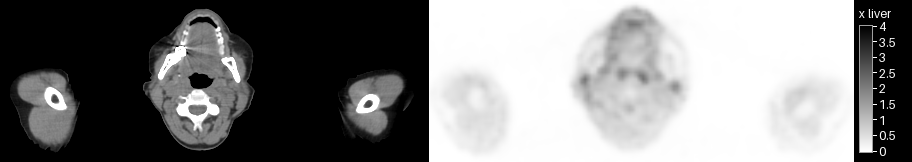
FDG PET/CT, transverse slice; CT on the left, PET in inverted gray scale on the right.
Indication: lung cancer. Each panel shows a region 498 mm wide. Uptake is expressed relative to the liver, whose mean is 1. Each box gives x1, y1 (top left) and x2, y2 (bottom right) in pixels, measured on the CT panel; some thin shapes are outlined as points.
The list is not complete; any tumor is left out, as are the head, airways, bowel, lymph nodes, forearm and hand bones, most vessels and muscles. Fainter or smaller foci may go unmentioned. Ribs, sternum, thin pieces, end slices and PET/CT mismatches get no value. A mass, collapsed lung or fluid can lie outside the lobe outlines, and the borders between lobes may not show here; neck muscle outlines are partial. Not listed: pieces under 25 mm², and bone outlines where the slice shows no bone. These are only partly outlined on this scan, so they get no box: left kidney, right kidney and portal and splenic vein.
Level of the upper cervical spine.
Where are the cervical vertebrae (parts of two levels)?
At x1=192 y1=90 x2=203 y2=95 and outline 188,95 195,101 202,100 205,95 208,101 218,108 217,113 208,113 202,120 201,130 195,130 193,121 177,111 178,106 186,101 180,97.
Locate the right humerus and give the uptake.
At x1=45 y1=87 x2=65 y2=109; about 0.4 x liver.
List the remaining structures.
Left humerus: x1=357 y1=94 x2=379 y2=112; about 0.5 x liver
There is a focus of increased uptake at the level of the upper neck, over 4 cm in front of the spine, near the midline (up to 2.1 x liver), at x1=180 y1=17 x2=222 y2=41. Focal uptake at the level of the upper neck, left of the midline, in front of the spine, at x1=205 y1=70 x2=220 y2=83: up to 2.1 x liver. A focus of increased uptake lies at the level of the upper neck, far right of the midline, at x1=151 y1=74 x2=160 y2=88; up to 2.1 x liver. A focus of increased uptake lies at the level of the upper neck, near the midline, in front of the spine, at x1=188 y1=68 x2=201 y2=79; up to 1.9 x liver. Focal uptake at the level of the upper neck, far left of the midline, at x1=242 y1=83 x2=249 y2=90: up to 1.7 x liver. There is a focus of increased uptake at the level of the upper neck, right of the midline, in front of the spine (up to 1.6 x liver), at x1=171 y1=52 x2=188 y2=74.